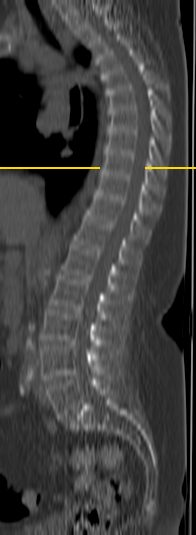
Sagittal CT along the spine; the yellow line, broken over the vertebra, marks the level of the next picture.
The line runs through the body of T9.
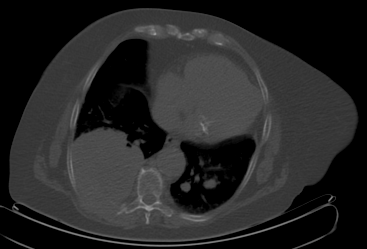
Transverse CT slice, bone window.
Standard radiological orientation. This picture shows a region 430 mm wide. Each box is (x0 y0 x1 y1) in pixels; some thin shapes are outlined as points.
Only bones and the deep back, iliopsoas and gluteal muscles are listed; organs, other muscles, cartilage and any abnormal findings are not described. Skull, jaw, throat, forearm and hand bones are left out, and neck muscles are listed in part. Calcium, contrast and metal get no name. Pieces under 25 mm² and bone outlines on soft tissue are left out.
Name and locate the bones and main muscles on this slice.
Part of T8 at (145 212 149 222). T9 vertebra at (125 169 172 216). Left 6th rib: (256 73 267 102). Left 7th rib at (262 117 270 141). Left 8th rib: (240 158 255 190). Left 9th rib: (179 213 207 221). Right 6th rib: (84 66 96 89). The right 7th rib is at (70 103 77 128). Right 8th rib: (67 153 75 190). The right 9th rib is at (113 204 126 215). The sternum is at (177 33 194 39). Left deep back muscles at (151 212 181 226). The right deep back muscles are at (114 211 143 225).